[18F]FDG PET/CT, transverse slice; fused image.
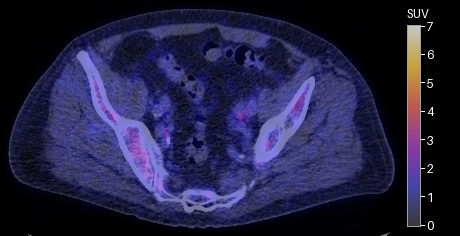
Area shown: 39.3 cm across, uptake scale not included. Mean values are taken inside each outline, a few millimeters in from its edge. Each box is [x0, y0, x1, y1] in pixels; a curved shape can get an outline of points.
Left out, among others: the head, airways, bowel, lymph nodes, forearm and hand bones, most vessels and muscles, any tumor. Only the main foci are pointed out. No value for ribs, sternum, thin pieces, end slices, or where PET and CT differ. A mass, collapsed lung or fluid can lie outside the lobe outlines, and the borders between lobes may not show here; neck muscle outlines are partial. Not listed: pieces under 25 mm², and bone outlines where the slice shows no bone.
The slice passes through the pelvis.
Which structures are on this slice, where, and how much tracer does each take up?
Left iliac artery at [249, 95, 255, 113]. The right iliac artery is at [152, 105, 162, 116]. Left iliac vein at [235, 101, 252, 117]. Right iliac vein: [161, 97, 169, 110]. The left gluteus maximus is at outline 355,151 359,154 359,165 342,181 287,194 254,210 241,210 240,203 244,198 281,175 302,171, mean SUV 0.8. Right gluteus maximus, outline 49,143 82,155 124,182 145,189 151,197 151,205 138,204 78,184 56,173 47,159, mean SUV 0.8. The left gluteus medius is at outline 333,83 345,83 351,91 349,124 357,150 280,170 278,163 326,124, mean SUV 0.9. Right gluteus medius outline 63,75 71,77 78,113 90,128 120,152 122,165 110,164 88,151 61,144 50,133 53,91 56,81: mean SUV 0.8. Left gluteus minimus, outline 323,81 331,81 332,87 322,119 305,139 289,144 290,137 301,127 312,108 313,92, mean SUV 0.8. The right gluteus minimus is at outline 76,65 82,69 92,107 114,135 111,139 81,110 72,77, mean SUV 1.0. Left iliopsoas muscle, [256, 61, 312, 117], mean SUV 0.9. Right iliopsoas muscle [98, 63, 146, 117]: mean SUV 0.8. Left iliac bone, outline 310,77 314,85 299,127 277,154 268,161 256,161 255,146 264,123 283,111, mean SUV 1.5. Right iliac bone, outline 81,51 88,54 98,72 109,104 119,114 145,126 151,184 144,185 136,176 119,147 112,126 96,111 89,77 76,57, mean SUV 1.8. Sacrum, outline 147,134 151,135 162,157 162,168 166,172 162,180 164,191 175,197 189,189 211,191 223,197 245,186 245,193 229,207 224,205 206,211 200,208 186,211 182,202 160,201 152,190 155,169 147,148, mean SUV 1.1.